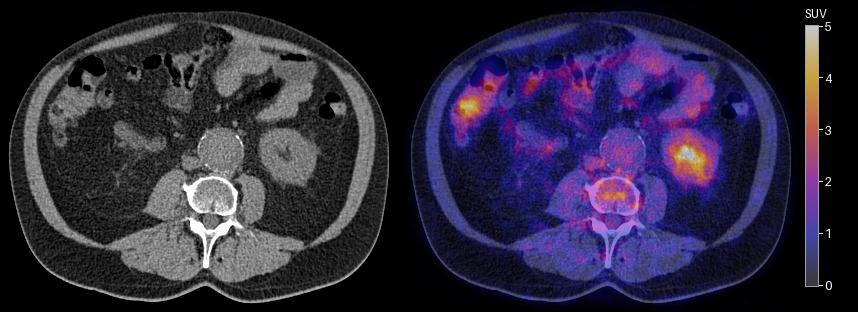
18F-FDG PET/CT, axial slice; CT on the left, PET fused with CT on the right.
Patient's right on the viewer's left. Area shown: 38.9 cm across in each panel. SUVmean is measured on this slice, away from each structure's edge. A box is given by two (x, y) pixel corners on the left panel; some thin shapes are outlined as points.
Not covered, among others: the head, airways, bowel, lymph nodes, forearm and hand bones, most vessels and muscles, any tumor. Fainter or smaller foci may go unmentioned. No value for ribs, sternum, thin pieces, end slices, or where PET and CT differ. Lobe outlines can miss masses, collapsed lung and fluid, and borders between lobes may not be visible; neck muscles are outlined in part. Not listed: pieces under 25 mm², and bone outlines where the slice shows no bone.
Abdominal level.
[{"structure": "left kidney", "location": "(260, 129)-(316, 183)", "uptake": "SUVmean 2.7"}, {"structure": "aorta", "location": "(198, 129)-(242, 171)", "uptake": "SUVmean 1.6"}, {"structure": "inferior vena cava", "location": "(183, 156)-(200, 169)"}, {"structure": "left deep back muscles", "location": "(215, 235)-(282, 278)", "uptake": "SUVmean 0.9"}, {"structure": "right deep back muscles", "location": "(126, 232)-(200, 277)", "uptake": "SUVmean 0.9"}, {"structure": "left psoas", "location": "(241, 176)-(263, 221)", "uptake": "SUVmean 1.2"}, {"structure": "right psoas", "location": "(149, 172)-(182, 217)", "uptake": "SUVmean 1.4"}, {"structure": "vertebra", "location": "(183, 176)-(237, 214) and outline (190, 219) (202, 224) (206, 230) (214, 230) (236, 219) (240, 228) (230, 225) (225, 234) (214, 239) (209, 250) (208, 265) (204, 266) (203, 239) (190, 228)", "uptake": "SUVmean 2.2"}]
On PET there is increased uptake at (274, 146)-(300, 164), in or next to the left kidney (peak above SUV 5, the top of the scale).
There is increased uptake outside the named organs at (59, 101)-(72, 110) (peak SUV 4.6 in this picture).